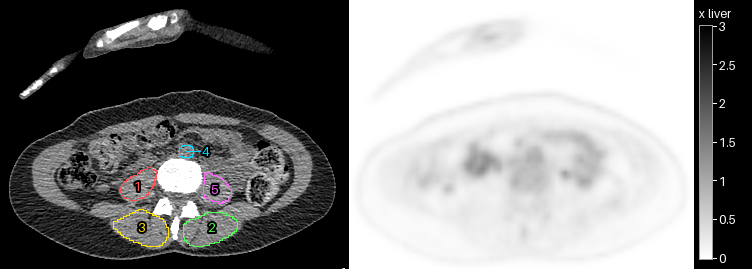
FDG PET/CT, transverse slice; CT on the left, PET in inverted gray scale on the right.
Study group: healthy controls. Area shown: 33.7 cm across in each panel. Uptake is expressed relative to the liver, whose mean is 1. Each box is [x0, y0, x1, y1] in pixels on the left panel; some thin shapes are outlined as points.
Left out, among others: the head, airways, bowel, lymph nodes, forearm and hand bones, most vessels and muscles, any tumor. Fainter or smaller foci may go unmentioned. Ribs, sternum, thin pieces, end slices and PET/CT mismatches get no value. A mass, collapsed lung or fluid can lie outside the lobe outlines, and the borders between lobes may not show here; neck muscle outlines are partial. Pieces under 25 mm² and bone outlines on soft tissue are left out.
Abdominal level.
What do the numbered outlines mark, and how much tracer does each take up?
1: right psoas, mean uptake 0.3 times the liver's
2: left deep back muscles, mean uptake 0.2 times the liver's
3: right deep back muscles, mean uptake 0.2 times the liver's
4: aorta
5: left psoas, mean uptake 0.3 times the liver's
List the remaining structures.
Vertebrae (parts of two levels): [158, 159, 200, 192] and [153, 199, 168, 214] and [189, 202, 197, 214] and [160, 204, 171, 214] and [170, 206, 192, 238]; mean uptake 0.7 times the liver's